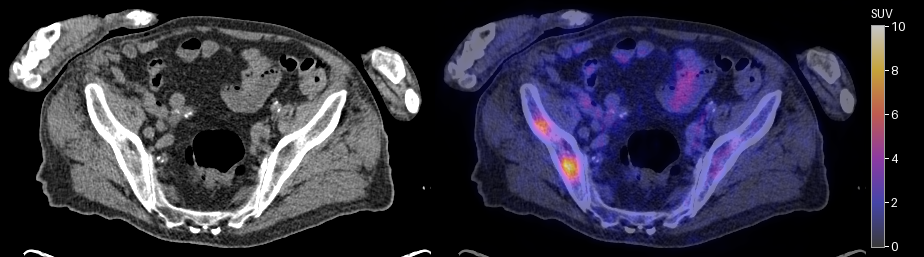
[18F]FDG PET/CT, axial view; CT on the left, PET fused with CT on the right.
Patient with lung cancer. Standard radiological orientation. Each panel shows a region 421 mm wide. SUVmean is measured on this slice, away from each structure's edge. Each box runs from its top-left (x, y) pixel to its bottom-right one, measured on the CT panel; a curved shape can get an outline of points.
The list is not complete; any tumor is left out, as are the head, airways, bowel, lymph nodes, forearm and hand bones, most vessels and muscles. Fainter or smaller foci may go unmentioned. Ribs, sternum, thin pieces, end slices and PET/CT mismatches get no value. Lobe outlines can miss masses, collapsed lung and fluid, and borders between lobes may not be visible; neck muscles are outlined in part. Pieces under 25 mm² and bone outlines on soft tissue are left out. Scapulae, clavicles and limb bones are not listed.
Pelvis.
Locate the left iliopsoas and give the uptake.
Outline (335, 82) (341, 83) (342, 87) (326, 96) (319, 110) (301, 127) (291, 133) (280, 128) (277, 112) (283, 106) (296, 106) (303, 100) (318, 97); SUVmean 1.3.
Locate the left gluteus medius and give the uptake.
At (298, 112) to (378, 179); SUVmean 0.9.
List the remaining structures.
Right iliac vein: (155, 120) to (164, 130)
Left gluteus minimus: outline (352, 97) (361, 102) (362, 110) (350, 130) (308, 155) (309, 149) (339, 124); SUVmean 0.6
Right iliopsoas: outline (89, 76) (99, 77) (123, 96) (139, 103) (144, 112) (139, 127) (131, 130) (121, 124) (109, 108) (103, 92) (89, 81); SUVmean 1.6
Right gluteus medius: outline (57, 97) (64, 99) (74, 124) (122, 172) (122, 178) (117, 181) (101, 175) (91, 165) (72, 158) (55, 144) (49, 109); SUVmean 0.9
Left gluteus maximus: outline (339, 174) (361, 177) (364, 190) (353, 198) (312, 205) (273, 224) (252, 227) (252, 223) (281, 205) (305, 183); SUVmean 0.7
Left hip bone: outline (340, 91) (345, 91) (345, 99) (336, 125) (305, 152) (276, 195) (258, 213) (269, 157) (278, 142) (302, 128) (331, 94); SUVmean 2.1
Sacrum: outline (149, 160) (153, 165) (154, 179) (168, 204) (198, 213) (236, 213) (244, 208) (260, 184) (258, 171) (265, 160) (256, 215) (249, 215) (239, 227) (229, 225) (231, 217) (226, 216) (219, 220) (217, 233) (212, 233) (211, 225) (205, 228) (198, 225) (199, 230) (192, 232) (188, 218) (181, 224) (168, 227) (165, 217) (152, 208); SUVmean 1.6
Right gluteus maximus: outline (74, 163) (93, 172) (121, 196) (144, 206) (154, 221) (81, 193) (69, 178) (69, 166); SUVmean 0.7
Right gluteus minimus: outline (72, 88) (80, 92) (85, 110) (110, 146) (110, 153) (95, 142) (72, 113) (68, 98); SUVmean 0.8
Right iliac artery: (143, 126) to (153, 136)
Left iliac vein: (258, 125) to (270, 138)
Right hip bone: outline (91, 83) (102, 92) (114, 118) (133, 132) (147, 154) (150, 204) (143, 204) (135, 195) (118, 164) (114, 149) (89, 115) (85, 89); SUVmean 2.1 outside the foci
Left iliac artery: (271, 102) to (281, 111)
A focus of increased uptake lies in the right hip bone, at (125, 155) to (144, 180); peak SUV 9.0 in this picture. A focus of increased uptake lies in the right hip bone, at (99, 117) to (115, 135); peak SUV 6.4 in this picture.